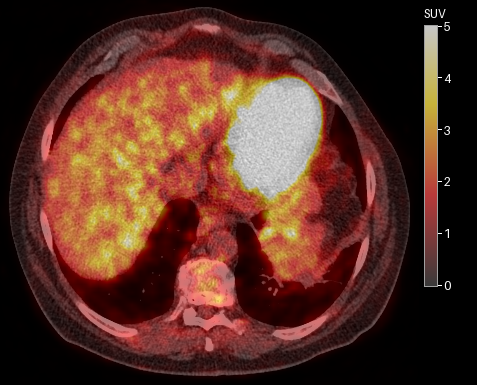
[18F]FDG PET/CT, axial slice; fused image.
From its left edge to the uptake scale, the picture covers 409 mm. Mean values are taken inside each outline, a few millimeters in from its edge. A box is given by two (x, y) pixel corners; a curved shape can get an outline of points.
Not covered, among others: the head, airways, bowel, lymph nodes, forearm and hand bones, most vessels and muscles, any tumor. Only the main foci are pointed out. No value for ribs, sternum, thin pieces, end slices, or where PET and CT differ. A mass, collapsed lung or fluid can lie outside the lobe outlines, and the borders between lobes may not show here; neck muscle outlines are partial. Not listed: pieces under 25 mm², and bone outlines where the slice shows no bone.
Lower chest and upper abdomen.
[{"structure": "liver", "location": "(47, 58)-(240, 277) and (276, 181)-(319, 211)", "uptake": "SUVmean 2.6"}, {"structure": "left lower lobe", "location": "outline (263, 212) (268, 215) (255, 227) (252, 235) (253, 245) (262, 256) (253, 266) (252, 281) (266, 297) (301, 299) (310, 295) (336, 256) (356, 242) (359, 244) (351, 274) (342, 291) (319, 315) (300, 325) (263, 322) (250, 315) (239, 302) (235, 277) (239, 261) (238, 229) (251, 226) (252, 219) and (343, 155)-(365, 208)", "uptake": "SUVmean 0.6"}, {"structure": "right lower lobe", "location": "outline (175, 199) (191, 204) (197, 215) (197, 225) (194, 241) (175, 269) (168, 308) (154, 317) (132, 323) (115, 322) (99, 314) (73, 288) (56, 253) (82, 278) (103, 281) (121, 275) (135, 263) (159, 215)", "uptake": "SUVmean 0.6"}, {"structure": "right middle lobe", "location": "(67, 76)-(100, 108)"}, {"structure": "left upper lobe", "location": "(330, 109)-(359, 157)"}, {"structure": "spleen", "location": "(261, 207)-(322, 277)", "uptake": "SUVmean 2.6"}, {"structure": "myocardium", "location": "(235, 89)-(317, 191)", "uptake": "above SUV 5, the top of the scale"}, {"structure": "right ventricle", "location": "(227, 84)-(285, 138)", "uptake": "above SUV 5, the top of the scale"}, {"structure": "aorta", "location": "(207, 230)-(237, 258)", "uptake": "SUVmean 1.3"}, {"structure": "inferior vena cava", "location": "(163, 164)-(206, 195)", "uptake": "SUVmean 1.8"}, {"structure": "left deep back muscles", "location": "(213, 329)-(268, 355)", "uptake": "SUVmean 1.0"}, {"structure": "right deep back muscles", "location": "(141, 327)-(202, 352)", "uptake": "SUVmean 1.1"}, {"structure": "vertebrae (parts of three levels)", "location": "(179, 259)-(225, 288) and (189, 278)-(232, 306) and (186, 309)-(194, 314) and (184, 313)-(243, 334) and (206, 338)-(211, 349)", "uptake": "SUVmean 2.2"}, {"structure": "right ribs", "location": "(41, 122)-(52, 160) and (41, 213)-(52, 252) and (166, 297)-(184, 320) and outline (79, 304) (112, 323) (137, 330) (137, 334) (116, 335) (106, 331) (90, 320) (81, 311)"}, {"structure": "left ribs", "location": "(320, 75)-(342, 104) and (367, 164)-(374, 205) and (353, 238)-(368, 277) and outline (323, 316) (319, 325) (300, 337) (282, 338) (272, 334) (275, 330) (295, 329)"}]